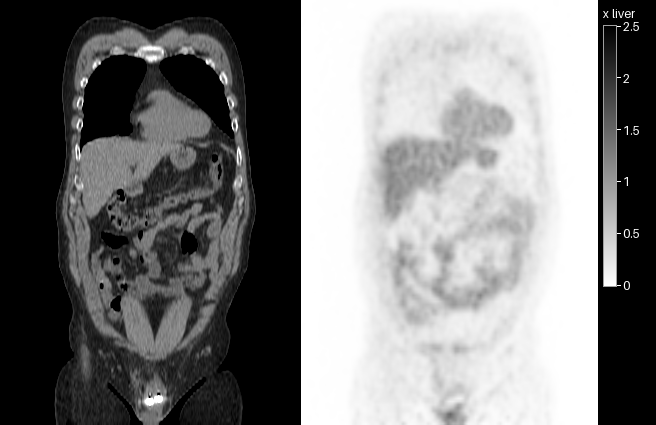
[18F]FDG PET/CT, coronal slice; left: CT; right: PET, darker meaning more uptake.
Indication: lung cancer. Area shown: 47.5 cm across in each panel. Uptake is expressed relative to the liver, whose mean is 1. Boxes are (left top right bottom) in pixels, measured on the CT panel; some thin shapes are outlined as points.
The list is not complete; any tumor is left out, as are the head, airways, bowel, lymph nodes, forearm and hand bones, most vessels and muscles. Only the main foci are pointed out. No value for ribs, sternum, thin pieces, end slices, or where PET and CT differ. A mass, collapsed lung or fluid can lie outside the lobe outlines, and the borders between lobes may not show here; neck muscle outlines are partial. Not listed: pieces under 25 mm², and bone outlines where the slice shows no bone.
The plane lies in the front part of the trunk.
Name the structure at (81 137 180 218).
Liver, here 1.0 times the whole liver's mean.
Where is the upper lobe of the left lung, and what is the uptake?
At (160 56 232 136); about 0.2 x liver.
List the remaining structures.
Stomach with its contents: (169 147 195 168); about 0.9 x liver
Middle lobe of the right lung: (81 100 131 143); about 0.2 x liver
Heart muscle: (180 109 211 136)
Left ventricle: (190 116 205 133)
Upper lobe of the right lung: (83 56 145 108); about 0.2 x liver
Left ribs: (184 44 192 52) and (206 59 213 68) and (219 72 226 83) and (228 97 232 108) and (232 119 237 130) and (237 147 240 165) and (238 178 241 183)
Right ribs: (93 62 99 68) and (81 78 86 86) and (77 97 82 108) and (77 119 82 130) and (75 144 79 161) and (75 175 81 186)
Sternum: (138 44 163 61)
Right ventricle: (139 91 186 143); about 0.8 x liver